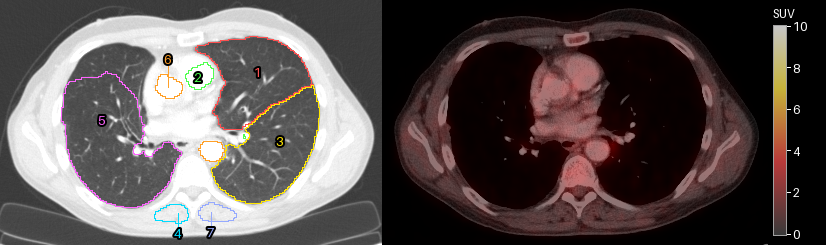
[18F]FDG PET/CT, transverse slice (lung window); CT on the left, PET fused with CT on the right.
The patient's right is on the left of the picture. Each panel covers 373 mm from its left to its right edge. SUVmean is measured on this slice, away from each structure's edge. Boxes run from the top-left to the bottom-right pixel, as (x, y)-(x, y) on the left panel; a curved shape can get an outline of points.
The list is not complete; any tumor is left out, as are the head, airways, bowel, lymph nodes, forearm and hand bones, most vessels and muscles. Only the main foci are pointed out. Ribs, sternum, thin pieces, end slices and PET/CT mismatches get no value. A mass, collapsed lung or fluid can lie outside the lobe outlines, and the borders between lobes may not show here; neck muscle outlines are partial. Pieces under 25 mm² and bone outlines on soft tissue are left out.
Chest.
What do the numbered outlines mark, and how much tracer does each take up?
1: upper lobe of the left lung, mean SUV 0.3
2: pulmonary artery, mean SUV 1.6
3: lower lobe of the left lung, mean SUV 0.4
4: right paraspinal muscles, mean SUV 0.8
5: lower lobe of the right lung, mean SUV 0.3
6: aorta, mean SUV 1.7
7: left paraspinal muscles, mean SUV 0.9
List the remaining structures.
Middle lobe of the right lung: outline (98, 47) (137, 62) (147, 70) (142, 85) (145, 124) (137, 97) (116, 73) (105, 70) (97, 76) (69, 80) (81, 57); mean SUV 0.3
Upper lobe of the right lung: (103, 44)-(154, 69)
Left atrium: (163, 108)-(196, 133); mean SUV 1.5
Right atrium: (143, 71)-(154, 98)
Top of the right ventricular outflow tract or start of the pulmonary artery: (175, 56)-(204, 75)
Left scapula: outline (348, 132) (351, 133) (352, 140) (334, 155) (327, 170) (318, 179) (313, 180) (314, 174) (328, 160) (331, 149)
Right scapula: outline (25, 123) (41, 140) (56, 171) (46, 165) (39, 147) (24, 134) (22, 127)
Sternum: (178, 32)-(202, 45)
Vertebrae (parts of two levels): (175, 156)-(208, 186) and (177, 193)-(185, 196) and (198, 193)-(208, 196) and (175, 196)-(210, 212); mean SUV 2.2
Right ribs: (71, 40)-(100, 61) and (52, 96)-(60, 124) and (57, 145)-(68, 169) and (151, 183)-(178, 209) and (77, 188)-(110, 215)
Left ribs: (283, 37)-(307, 58) and (315, 85)-(325, 106) and (315, 130)-(324, 149) and (288, 170)-(308, 198) and (207, 180)-(250, 209)